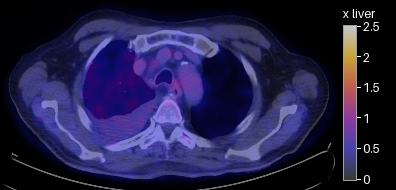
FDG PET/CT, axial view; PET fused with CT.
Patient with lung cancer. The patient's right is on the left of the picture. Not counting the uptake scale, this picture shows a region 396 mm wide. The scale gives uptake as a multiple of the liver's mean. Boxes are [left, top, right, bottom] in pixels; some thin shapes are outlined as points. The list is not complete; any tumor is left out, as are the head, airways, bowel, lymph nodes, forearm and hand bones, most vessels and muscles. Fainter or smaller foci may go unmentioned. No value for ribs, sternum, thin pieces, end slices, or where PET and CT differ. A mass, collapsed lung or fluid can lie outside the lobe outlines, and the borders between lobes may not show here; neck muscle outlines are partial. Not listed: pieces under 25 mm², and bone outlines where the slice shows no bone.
Chest.
[{"structure": "left lower lobe", "location": "[192, 122, 232, 136]"}, {"structure": "left upper lobe", "location": "[192, 52, 250, 126]", "uptake": "mean uptake 0.2 times the liver's"}, {"structure": "right upper lobe", "location": "[86, 43, 131, 114] and [132, 76, 154, 104]"}, {"structure": "aorta", "location": "[179, 67, 202, 104]", "uptake": "mean uptake 0.7 times the liver's"}, {"structure": "left deep back muscles", "location": "[172, 143, 196, 158]", "uptake": "mean uptake 0.4 times the liver's"}, {"structure": "right deep back muscles", "location": "[138, 142, 163, 158]", "uptake": "mean uptake 0.5 times the liver's"}, {"structure": "left scapula", "location": "outline 293,104 296,109 287,114 278,129 263,141 258,158 251,159 239,154 227,155 230,148 244,150 266,136 277,126 280,109"}, {"structure": "right scapula", "location": "outline 45,100 56,101 59,123 86,148 102,152 103,160 98,156 89,158 80,156 79,145 60,128 54,109 42,105"}, {"structure": "sternum", "location": "[143, 30, 195, 48]"}, {"structure": "vertebrae (parts of two levels)", "location": "[154, 98, 181, 122] and [140, 126, 163, 147] and [171, 127, 194, 148]", "uptake": "mean uptake 0.6 times the liver's"}, {"structure": "right ribs", "location": "[86, 37, 110, 67] and [78, 107, 89, 129] and outline 151,119 154,121 154,129 137,144 119,150 108,149 109,145 129,139 144,131 151,124"}, {"structure": "left ribs", "location": "[242, 58, 256, 85] and [237, 114, 252, 133] and outline 182,120 182,126 185,130 209,140 212,145 200,146 196,144 180,127 179,124"}]